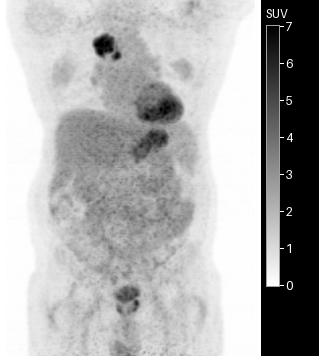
FDG PET of the trunk, maximum intensity projection, seen from the front, shoulders to thighs, in inverted gray scale.
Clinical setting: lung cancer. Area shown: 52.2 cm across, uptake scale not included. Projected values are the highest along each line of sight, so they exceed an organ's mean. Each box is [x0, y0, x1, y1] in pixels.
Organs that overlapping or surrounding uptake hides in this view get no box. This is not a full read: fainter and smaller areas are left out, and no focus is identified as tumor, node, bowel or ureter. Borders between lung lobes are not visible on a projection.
From top to bottom:
Heart: [97, 68, 183, 129]; peak above SUV 7, the top of the scale
Liver: [47, 109, 157, 198]; projected value about SUV 3.0
Spleen: [150, 118, 196, 177]; projected value about SUV 2.2
Left kidney: [142, 133, 178, 198]; peak SUV 4.3 in this picture
Urinary bladder: [108, 284, 143, 311]; peak SUV 6.0 in this picture
Focal uptake in the chest, right of the midline, at [91, 32, 115, 59]: peak above SUV 7, the top of the scale. A focus of increased uptake lies in the chest, right of the midline, at [110, 41, 121, 62]; peak SUV 6.7 in this picture.
Further increased uptake at [116, 305, 121, 313] (peak SUV 4.7 in this picture) lies outside the named organs, though on this projection it may overlap them.